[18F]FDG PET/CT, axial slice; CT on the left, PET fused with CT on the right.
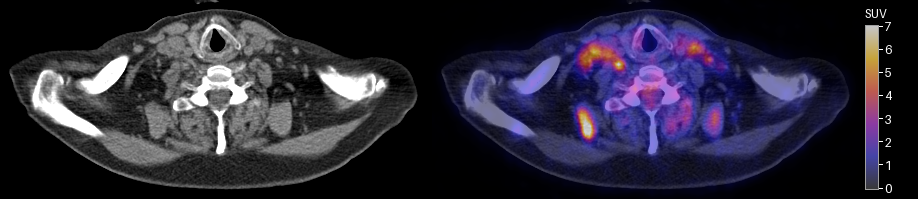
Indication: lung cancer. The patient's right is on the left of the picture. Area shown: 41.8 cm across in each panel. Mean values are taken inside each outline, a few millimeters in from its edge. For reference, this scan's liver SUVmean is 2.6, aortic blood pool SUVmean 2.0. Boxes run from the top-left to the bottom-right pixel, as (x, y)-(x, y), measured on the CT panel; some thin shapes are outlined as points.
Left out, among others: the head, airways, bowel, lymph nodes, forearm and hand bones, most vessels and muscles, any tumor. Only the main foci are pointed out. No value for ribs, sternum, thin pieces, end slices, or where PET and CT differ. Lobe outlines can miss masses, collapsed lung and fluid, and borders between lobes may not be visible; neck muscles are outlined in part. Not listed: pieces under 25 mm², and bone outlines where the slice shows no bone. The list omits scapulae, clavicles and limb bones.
The slice passes through the lower neck.
Structures:
- Left deep back muscles (part): (228, 108)-(258, 144); SUVmean 2.3
- Right deep back muscles (part): (181, 111)-(212, 145); SUVmean 1.3
- Vertebrae (parts of three levels): (237, 64)-(244, 69) and (206, 65)-(232, 75) and outline (205, 76) (211, 82) (227, 82) (233, 78) (233, 84) (239, 87) (246, 82) (253, 83) (244, 90) (247, 98) (239, 103) (229, 103) (234, 93) (228, 88) (206, 89) (202, 95) (207, 104) (200, 106) (190, 98) (196, 92) (183, 88) (182, 84) (187, 82) (198, 87) and (174, 98)-(192, 111) and (214, 110)-(224, 152)
There is a focus of increased uptake in the lower neck, far right of the midline (peak above SUV 7, the top of the scale), at (146, 110)-(162, 139). A focus of increased uptake lies in the lower neck, far right of the midline, at (148, 44)-(192, 70); peak above SUV 7, the top of the scale. Focal uptake in the lower neck, far left of the midline, at (256, 43)-(268, 53): peak SUV 5.3 in this picture. There is a focus of increased uptake in the lower neck, far left of the midline (peak SUV 4.0 in this picture), at (273, 56)-(278, 60).